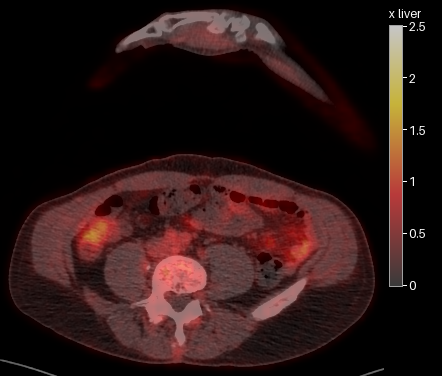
PET/CT with FDG, axial view; fused image.
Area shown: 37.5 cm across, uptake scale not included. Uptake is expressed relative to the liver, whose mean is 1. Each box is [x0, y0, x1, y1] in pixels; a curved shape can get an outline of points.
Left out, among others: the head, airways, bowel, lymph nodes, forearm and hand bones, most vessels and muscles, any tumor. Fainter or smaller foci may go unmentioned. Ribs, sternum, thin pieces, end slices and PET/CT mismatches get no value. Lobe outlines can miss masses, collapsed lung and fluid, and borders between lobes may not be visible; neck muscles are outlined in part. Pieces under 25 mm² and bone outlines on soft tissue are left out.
Lower abdomen, at the iliac crests.
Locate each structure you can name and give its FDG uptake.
[{"structure": "left common iliac artery", "location": "[179, 232, 190, 245]"}, {"structure": "right common iliac artery", "location": "[165, 229, 178, 240]"}, {"structure": "left common iliac vein", "location": "[170, 241, 180, 251]"}, {"structure": "right common iliac vein", "location": "[150, 239, 164, 252]"}, {"structure": "left deep back muscles", "location": "[188, 312, 249, 357]", "uptake": "mean uptake 0.2 times the liver's"}, {"structure": "right deep back muscles", "location": "[108, 313, 172, 355]", "uptake": "mean uptake 0.2 times the liver's"}, {"structure": "left psoas", "location": "[205, 246, 250, 294]", "uptake": "mean uptake 0.2 times the liver's"}, {"structure": "right psoas", "location": "[104, 242, 147, 297]", "uptake": "mean uptake 0.3 times the liver's"}, {"structure": "left ilium", "location": "outline 302,278 306,278 306,283 289,305 260,320 251,315 257,307", "uptake": "mean uptake 0.4 times the liver's"}, {"structure": "vertebra", "location": "[133, 256, 205, 343]", "uptake": "mean uptake 0.7 times the liver's"}]